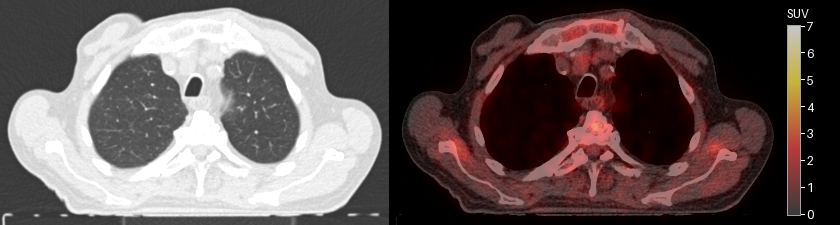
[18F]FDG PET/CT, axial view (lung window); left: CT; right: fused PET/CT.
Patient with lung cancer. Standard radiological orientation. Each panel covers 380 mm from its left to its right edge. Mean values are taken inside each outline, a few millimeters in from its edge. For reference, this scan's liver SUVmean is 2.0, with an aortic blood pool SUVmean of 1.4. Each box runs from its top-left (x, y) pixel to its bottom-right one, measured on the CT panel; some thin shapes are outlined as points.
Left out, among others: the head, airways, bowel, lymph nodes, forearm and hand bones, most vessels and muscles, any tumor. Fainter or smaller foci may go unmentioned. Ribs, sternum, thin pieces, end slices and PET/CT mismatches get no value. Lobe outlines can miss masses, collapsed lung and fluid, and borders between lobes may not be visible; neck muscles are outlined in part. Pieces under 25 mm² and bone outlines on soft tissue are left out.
The slice passes through the chest.
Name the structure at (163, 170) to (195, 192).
Right deep back muscles, SUVmean about 1.1.
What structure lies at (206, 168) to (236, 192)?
Left deep back muscles, SUVmean about 1.0.
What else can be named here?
Sternum: (164, 19) to (231, 47)
Left ribs: (243, 37) to (262, 53) and (287, 77) to (299, 102) and (297, 133) to (306, 150) and (218, 137) to (250, 175) and (274, 163) to (293, 175)
Right ribs: (134, 33) to (156, 53) and (93, 66) to (110, 93) and (82, 128) to (90, 144) and outline (178, 137) (183, 142) (182, 148) (161, 167) (158, 175) (134, 178) (146, 166) (167, 153) (175, 145) and (94, 159) to (110, 175)
Right scapula: outline (50, 141) (60, 142) (66, 162) (76, 175) (96, 183) (110, 194) (124, 198) (128, 202) (107, 202) (106, 194) (101, 188) (79, 178) (71, 172) (59, 153) (48, 152) (46, 150) (46, 143)
Right upper lobe: (88, 54) to (187, 167); SUVmean about 0.4, well below the liver
Left upper lobe: (220, 51) to (299, 162); SUVmean about 0.3, well below the liver
Vertebrae (parts of two levels): (182, 111) to (219, 144) and (162, 150) to (193, 175) and (208, 151) to (219, 159) and (196, 163) to (205, 195) and (222, 165) to (238, 175); SUVmean about 2.2
Left scapula: outline (328, 149) (340, 152) (342, 158) (327, 160) (311, 178) (284, 189) (276, 204) (260, 199) (250, 201) (256, 194) (278, 190) (310, 175) (318, 168)
A focus of increased uptake lies in the chest, right of the midline, next to the right scapula, at (62, 143) to (70, 154); peak SUV 3.1 in this picture. Focal uptake in the chest, left of the midline, next to the left scapula, at (320, 144) to (324, 149): peak SUV 3.0 in this picture.